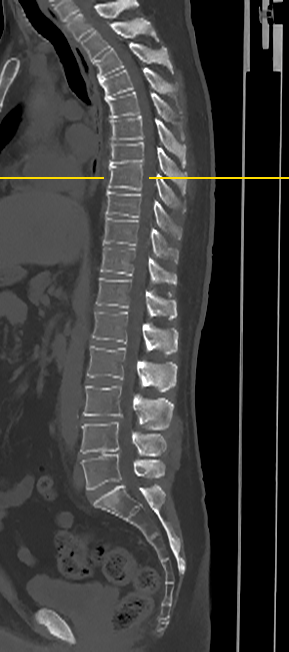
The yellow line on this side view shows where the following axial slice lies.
The line crosses the T8 vertebral body.
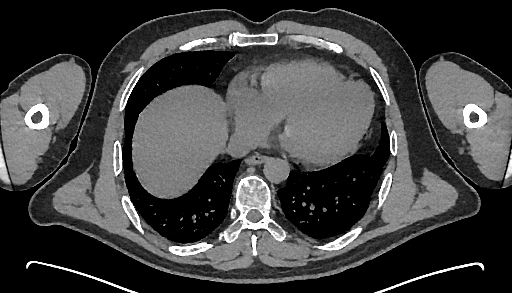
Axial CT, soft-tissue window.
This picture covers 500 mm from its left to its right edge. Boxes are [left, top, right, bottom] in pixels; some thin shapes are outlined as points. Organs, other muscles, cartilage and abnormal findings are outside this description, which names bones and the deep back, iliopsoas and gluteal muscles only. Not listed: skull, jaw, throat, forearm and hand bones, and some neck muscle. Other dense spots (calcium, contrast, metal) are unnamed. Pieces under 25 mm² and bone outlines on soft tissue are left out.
| Structure | Location |
|---|---|
| part of T7 | [252, 236, 255, 254] |
| T8 vertebra | [224, 176, 284, 241] |
| left 4th rib | [335, 45, 342, 52] |
| left 5th rib | [371, 70, 388, 106] |
| left 6th rib | [389, 131, 396, 155] |
| left 7th rib | [377, 174, 391, 209] |
| left 8th rib | outline 354,230 357,230 356,237 339,249 320,249 312,246 336,241 341,236 |
| right 5th rib | [120, 70, 140, 112] |
| right 6th rib | [114, 142, 122, 177] |
| right 7th rib | [123, 198, 143, 234] |
| right 8th rib | outline 223,233 216,244 194,254 175,254 169,248 169,246 188,247 206,241 214,242 |
| sternum | [236, 33, 278, 45] |
| left humerus | [464, 103, 487, 128] |
| right humerus | [24, 103, 48, 129] |
| left deep back muscles | [258, 233, 300, 260] |
| right deep back muscles | [211, 233, 250, 260] |